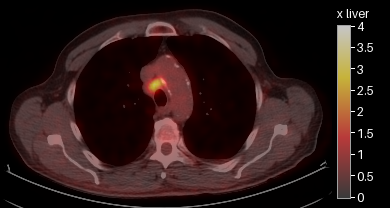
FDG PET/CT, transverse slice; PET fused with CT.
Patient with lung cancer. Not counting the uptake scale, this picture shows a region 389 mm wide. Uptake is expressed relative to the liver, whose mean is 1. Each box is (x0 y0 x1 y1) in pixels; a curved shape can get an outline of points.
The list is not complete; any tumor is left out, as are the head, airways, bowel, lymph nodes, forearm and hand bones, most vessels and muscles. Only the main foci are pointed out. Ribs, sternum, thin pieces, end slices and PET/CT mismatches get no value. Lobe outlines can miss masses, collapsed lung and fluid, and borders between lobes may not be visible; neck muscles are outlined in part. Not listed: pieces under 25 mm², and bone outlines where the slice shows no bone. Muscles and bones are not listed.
Thoracic level.
The lower lobe of the left lung is at (184 133 247 159), about 0.2 x liver. The lower lobe of the right lung is at (107 157 134 164). The upper lobe of the left lung is at (167 35 255 137), about 0.2 x liver. The upper lobe of the right lung is at (74 37 160 161), about 0.2 x liver. Aorta, (157 57 192 119), about 0.7 x liver.
A focus of increased uptake lies in the chest, near the midline, next to the aorta, at (148 77 163 93); up to 3.1 x liver.